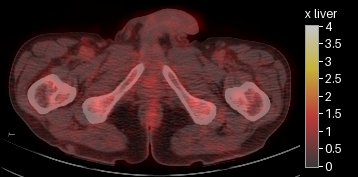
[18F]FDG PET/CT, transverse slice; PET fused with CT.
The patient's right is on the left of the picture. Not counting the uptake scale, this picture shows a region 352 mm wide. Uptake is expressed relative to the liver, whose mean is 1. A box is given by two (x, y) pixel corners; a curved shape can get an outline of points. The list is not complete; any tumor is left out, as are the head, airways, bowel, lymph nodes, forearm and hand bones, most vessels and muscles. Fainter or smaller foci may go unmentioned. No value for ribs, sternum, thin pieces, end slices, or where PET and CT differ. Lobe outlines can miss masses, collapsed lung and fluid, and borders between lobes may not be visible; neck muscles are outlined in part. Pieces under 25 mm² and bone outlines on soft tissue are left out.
Pelvic level.
| Structure | Location | Uptake |
|---|---|---|
| left gluteus maximus | (173, 128)-(249, 154) | mean uptake 0.5 times the liver's |
| right gluteus maximus | (49, 125)-(125, 150) | mean uptake 0.5 times the liver's |
| left iliopsoas | (231, 70)-(245, 82) | - |
| right iliopsoas | (55, 65)-(67, 76) | - |
| left inferior pubic (ischiopubic) ramus and ischium | outline (163, 65) (173, 72) (191, 96) (214, 105) (215, 114) (208, 123) (199, 124) (194, 121) (165, 79) (161, 69) | mean uptake 0.9 times the liver's |
| right inferior pubic (ischiopubic) ramus and ischium | outline (139, 64) (143, 65) (141, 73) (114, 103) (104, 120) (90, 122) (83, 111) (85, 100) (111, 93) | mean uptake 0.9 times the liver's |
| left femur | (226, 82)-(270, 120) | mean uptake 0.8 times the liver's |
| right femur | (27, 74)-(75, 113) | mean uptake 0.8 times the liver's |